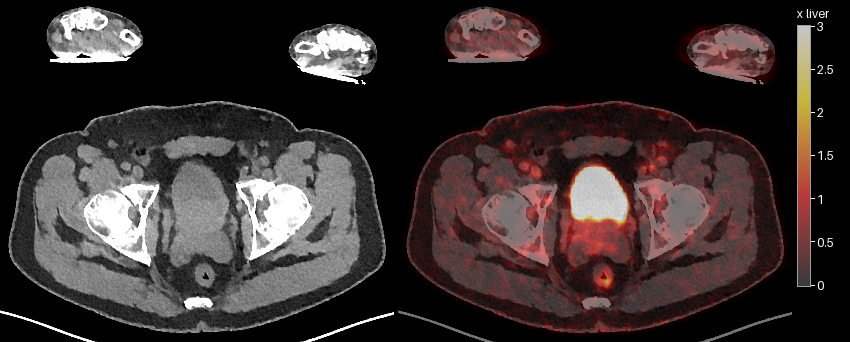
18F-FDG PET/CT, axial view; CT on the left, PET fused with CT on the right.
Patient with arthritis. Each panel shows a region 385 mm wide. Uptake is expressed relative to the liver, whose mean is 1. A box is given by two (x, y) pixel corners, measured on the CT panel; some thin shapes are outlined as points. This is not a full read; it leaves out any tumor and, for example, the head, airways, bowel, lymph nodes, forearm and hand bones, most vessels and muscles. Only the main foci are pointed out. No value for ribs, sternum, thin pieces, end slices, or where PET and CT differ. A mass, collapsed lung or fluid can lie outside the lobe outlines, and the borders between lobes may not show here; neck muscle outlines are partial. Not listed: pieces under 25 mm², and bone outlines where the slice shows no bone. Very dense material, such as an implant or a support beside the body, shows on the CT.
Pelvis.
Structures:
Urinary bladder: (172, 162)-(227, 230); peak over 3 x liver, where the scale ends
Left external iliac or femoral artery: (260, 156)-(270, 165)
Right femoral artery: (121, 162)-(130, 170)
Left external iliac or femoral vein: (251, 162)-(260, 173)
Right external iliac or femoral vein: (132, 165)-(143, 176)
Left gluteus maximus: outline (349, 239) (356, 243) (356, 256) (340, 275) (251, 309) (227, 309) (227, 297) (249, 280) (283, 266) (313, 262) (328, 256); mean uptake 0.2 times the liver's
Right gluteus maximus: outline (44, 246) (80, 262) (153, 286) (171, 300) (173, 312) (161, 315) (60, 281) (41, 262) (40, 253); mean uptake 0.2 times the liver's
Left gluteus medius: (311, 188)-(348, 253); mean uptake 0.3 times the liver's
Right gluteus medius: (35, 188)-(73, 252); mean uptake 0.3 times the liver's
Left gluteus minimus: outline (321, 179) (327, 180) (328, 185) (330, 205) (327, 216) (307, 241) (300, 242) (303, 229) (317, 210); mean uptake 0.2 times the liver's
Right gluteus minimus: outline (63, 209) (68, 209) (71, 218) (81, 228) (85, 229) (93, 241) (84, 239) (64, 224) (61, 218)
Left iliopsoas: (272, 152)-(303, 179); mean uptake 0.2 times the liver's
Right iliopsoas: (90, 159)-(120, 182); mean uptake 0.2 times the liver's
Left hip bone around the acetabulum: outline (256, 179) (274, 184) (257, 201) (258, 217) (293, 232) (274, 249) (250, 260) (253, 225) (236, 184); mean uptake 0.4 times the liver's
Right hip bone around the acetabulum: (104, 184)-(158, 266); mean uptake 0.5 times the liver's
Coccyx or lowest sacrum: (184, 297)-(212, 307)
Left femur: (265, 184)-(310, 230); mean uptake 0.1 times the liver's
Right femur: (84, 190)-(131, 238); mean uptake 0.2 times the liver's